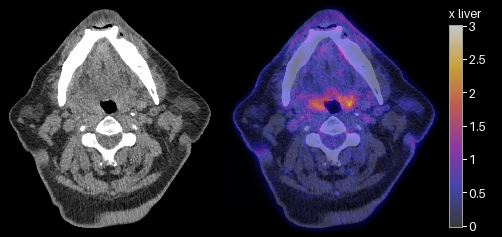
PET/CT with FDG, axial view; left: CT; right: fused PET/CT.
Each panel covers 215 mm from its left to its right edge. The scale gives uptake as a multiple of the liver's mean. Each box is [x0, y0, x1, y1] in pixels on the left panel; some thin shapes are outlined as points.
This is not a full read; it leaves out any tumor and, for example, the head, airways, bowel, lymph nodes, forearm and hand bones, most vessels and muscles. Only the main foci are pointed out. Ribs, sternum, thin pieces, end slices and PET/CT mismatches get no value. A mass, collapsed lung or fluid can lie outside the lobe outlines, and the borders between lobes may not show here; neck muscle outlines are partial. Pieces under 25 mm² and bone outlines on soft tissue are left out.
Level of the middle cervical spine.
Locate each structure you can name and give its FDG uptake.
The cervical vertebra is at [97, 116, 120, 134] and outline 89,133 105,150 114,149 124,135 131,134 135,140 132,145 121,146 113,154 113,164 105,161 94,146 86,146 83,143 82,138, about 0.5 x liver.
There is a focus of increased uptake at the level of the middle of the neck, left of the midline, in front of the spine (up to 2.6 x liver), at [110, 91, 131, 108]. There is a focus of increased uptake at the level of the middle of the neck, right of the midline, in front of the spine (up to 1.9 x liver), at [85, 92, 107, 109].